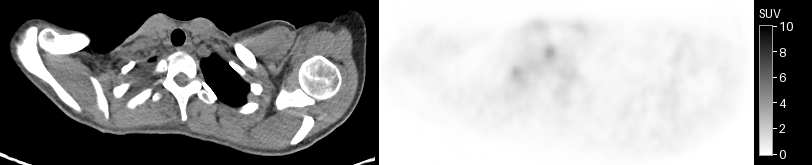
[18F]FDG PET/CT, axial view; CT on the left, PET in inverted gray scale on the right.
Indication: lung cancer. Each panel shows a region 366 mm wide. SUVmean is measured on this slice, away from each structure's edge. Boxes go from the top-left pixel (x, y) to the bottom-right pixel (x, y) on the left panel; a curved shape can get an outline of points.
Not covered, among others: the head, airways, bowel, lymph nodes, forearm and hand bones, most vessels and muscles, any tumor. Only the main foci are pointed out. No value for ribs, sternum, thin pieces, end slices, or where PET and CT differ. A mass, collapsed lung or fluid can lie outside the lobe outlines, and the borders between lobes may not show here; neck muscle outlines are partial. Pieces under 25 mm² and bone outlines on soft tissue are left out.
Level of the thoracic inlet.
| Structure | Location | Uptake |
|---|---|---|
| upper lobe of the left lung | (201, 55) to (248, 105) | mean SUV 0.4 |
| right lobe of the thyroid | (166, 25) to (174, 33) | - |
| left paraspinal muscles | (187, 98) to (212, 123) | mean SUV 0.5 |
| right paraspinal muscles | (152, 92) to (177, 117) | mean SUV 0.6 |
| left clavicle | (235, 43) to (255, 69) | - |
| right clavicle | (38, 30) to (88, 53) | mean SUV 0.6 |
| left humerus | (299, 55) to (341, 99) | mean SUV 0.4 |
| left scapula | (276, 87) to (315, 108) and (292, 116) to (314, 143) | mean SUV 0.8 |
| right scapula | outline (29, 28) (36, 30) (35, 49) (42, 64) (77, 104) (78, 110) (20, 60) (17, 47) and (90, 77) to (108, 118) | mean SUV 0.7 |
| vertebrae (parts of three levels) | (170, 52) to (179, 58) and outline (185, 57) (192, 59) (195, 74) (191, 77) (177, 71) (172, 81) (179, 88) (190, 83) (199, 88) (187, 97) (182, 119) (177, 98) (157, 82) (163, 82) (167, 77) (170, 62) and (199, 91) to (213, 104) and (153, 94) to (159, 99) | mean SUV 1.3 |
| right ribs | (157, 62) to (165, 70) and (122, 63) to (134, 72) and (115, 84) to (128, 95) and (128, 89) to (151, 107) | - |
| left ribs | (230, 62) to (243, 74) and (250, 82) to (262, 94) and (202, 82) to (216, 98) and (241, 103) to (257, 112) | - |
A focus of increased uptake lies in the lower neck or upper chest, near the midline, next to the spine, at (167, 48) to (174, 58); SUV up to 3.4 here. There is a focus of increased uptake in the lower neck or upper chest, right of the midline, next to a right rib (SUV up to 2.9 here), at (135, 69) to (141, 76). Uptake next to a vertebra can come from degenerative change or muscle, though infection, inflammation or a tumor can look alike.